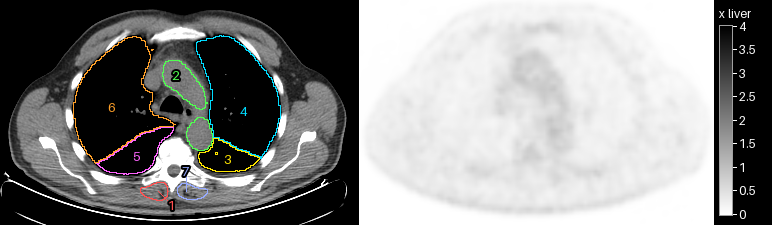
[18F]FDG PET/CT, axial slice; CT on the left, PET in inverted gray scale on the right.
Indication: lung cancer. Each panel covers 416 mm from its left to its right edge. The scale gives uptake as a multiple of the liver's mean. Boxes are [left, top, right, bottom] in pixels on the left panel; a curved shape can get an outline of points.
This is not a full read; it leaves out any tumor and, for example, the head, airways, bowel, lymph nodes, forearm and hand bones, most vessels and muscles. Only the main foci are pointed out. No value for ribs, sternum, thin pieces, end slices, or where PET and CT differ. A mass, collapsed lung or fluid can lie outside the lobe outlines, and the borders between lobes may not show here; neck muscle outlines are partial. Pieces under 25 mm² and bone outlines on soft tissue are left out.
The slice passes through the chest.
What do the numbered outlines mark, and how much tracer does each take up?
1: right paraspinal muscles, about 0.3 x liver
2: aorta, about 0.7 x liver
3: lower lobe of the left lung, about 0.3 x liver
4: upper lobe of the left lung, about 0.2 x liver
5: lower lobe of the right lung, about 0.3 x liver
6: upper lobe of the right lung, about 0.2 x liver
7: left paraspinal muscles, about 0.3 x liver
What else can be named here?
Left scapula: outline 306,131 314,132 315,136 312,140 301,143 295,159 281,170 271,174 258,190 252,189 270,173 281,168 296,155 301,135
Right scapula: outline 41,137 48,137 54,141 62,164 73,174 83,178 93,192 89,191 80,178 73,176 62,167 56,152 52,148 42,145
Sternum: [155, 26, 203, 41]
Vertebrae (parts of two levels): [160, 139, 189, 158] and outline 180,156 184,158 185,169 203,181 201,186 184,179 158,179 147,184 142,182 145,177 162,168 163,158 173,159 and [168, 182, 178, 191]
Right ribs: [107, 33, 125, 50] and [72, 72, 81, 89] and [66, 110, 72, 127] and [73, 143, 84, 160] and [146, 158, 160, 174] and [91, 171, 120, 183]
Left ribs: [239, 38, 259, 60] and [273, 75, 282, 93] and [278, 114, 285, 136] and [261, 150, 273, 166] and outline 190,158 193,158 193,164 199,170 212,177 252,176 253,178 242,185 208,181 188,168 187,163